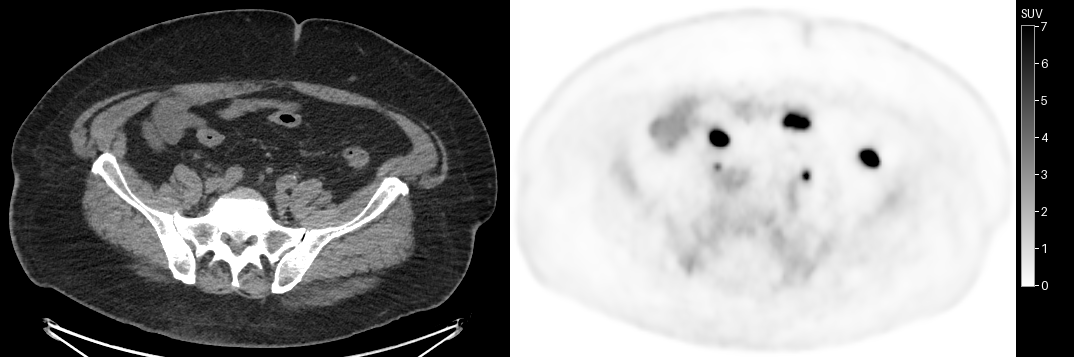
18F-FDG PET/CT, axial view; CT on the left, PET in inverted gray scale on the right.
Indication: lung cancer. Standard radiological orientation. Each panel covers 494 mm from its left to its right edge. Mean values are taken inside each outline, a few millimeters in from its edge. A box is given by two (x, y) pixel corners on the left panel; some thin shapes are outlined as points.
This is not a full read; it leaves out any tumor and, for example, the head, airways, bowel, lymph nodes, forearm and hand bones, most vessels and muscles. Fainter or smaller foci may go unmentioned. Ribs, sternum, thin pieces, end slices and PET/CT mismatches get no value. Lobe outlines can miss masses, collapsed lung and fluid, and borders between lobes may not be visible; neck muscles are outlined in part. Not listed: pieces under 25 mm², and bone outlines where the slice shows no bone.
Pelvis.
Left iliac artery: (279, 175)-(296, 188). The right iliac artery is at (225, 167)-(241, 180). Left iliac vein at (273, 190)-(288, 209). Right iliac vein: (205, 176)-(222, 192). Left paraspinal muscles (242, 268)-(268, 296): mean SUV 0.6. Right paraspinal muscles, (198, 262)-(228, 291), mean SUV 0.7. Left gluteus maximus, (295, 278)-(374, 304), mean SUV 0.5. The right gluteus maximus is at (129, 264)-(166, 282). The left gluteus medius is at (310, 201)-(410, 278), mean SUV 0.6. Right gluteus medius, (82, 179)-(164, 262), mean SUV 0.4. The left iliopsoas muscle is at (289, 177)-(377, 227), mean SUV 0.5. Right iliopsoas muscle (122, 166)-(200, 212): mean SUV 0.5. The left iliac bone is at outline (389, 178) (406, 186) (406, 194) (396, 196) (365, 223) (330, 239) (319, 249) (299, 281) (286, 291) (273, 291) (280, 261) (303, 241) (307, 232) (338, 227) (351, 221), mean SUV 1.3. Right iliac bone outline (104, 154) (114, 158) (134, 195) (152, 209) (172, 217) (175, 231) (193, 257) (191, 283) (174, 277) (151, 222) (93, 172) (94, 164): mean SUV 1.3. The sacrum is at (174, 199)-(303, 284), mean SUV 1.4.
Further areas of uptake in the abdomen or pelvis: (273, 112)-(300, 129), (199, 129)-(219, 146), (349, 149)-(369, 167) and (292, 171)-(299, 179); brightest of these: peak above the display maximum of SUV 7.